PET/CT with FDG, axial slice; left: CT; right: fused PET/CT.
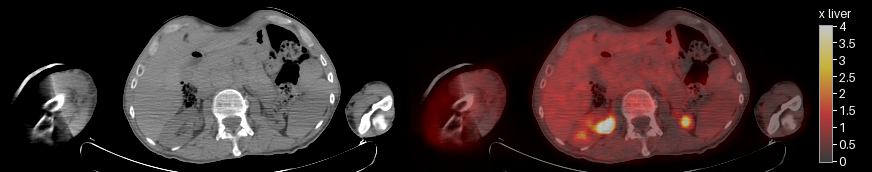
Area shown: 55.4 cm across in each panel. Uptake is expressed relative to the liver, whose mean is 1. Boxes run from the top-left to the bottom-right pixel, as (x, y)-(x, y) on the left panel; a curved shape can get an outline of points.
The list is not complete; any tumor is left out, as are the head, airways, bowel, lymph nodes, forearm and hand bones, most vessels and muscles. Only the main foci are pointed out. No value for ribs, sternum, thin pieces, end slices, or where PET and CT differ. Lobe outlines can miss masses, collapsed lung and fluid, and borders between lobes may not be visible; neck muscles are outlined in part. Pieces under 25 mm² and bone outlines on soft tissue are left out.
The slice passes through the abdomen.
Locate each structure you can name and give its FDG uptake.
The gallbladder is at (181, 69)-(189, 78). Left kidney (261, 97)-(286, 129): mean uptake 1.6 times the liver's. Right kidney (160, 111)-(198, 146): mean uptake 1.4 times the liver's. Liver, outline (251, 28) (255, 29) (254, 33) (232, 47) (209, 52) (200, 50) (191, 52) (190, 61) (180, 72) (182, 77) (180, 80) (181, 106) (164, 126) (157, 139) (145, 135) (137, 124) (135, 93) (138, 82) (155, 55) (160, 42) (177, 32) (182, 32) (182, 39) (187, 42) (189, 32) (193, 30) (221, 34), here 1.0 times the whole liver's mean. Pancreas, outline (239, 47) (250, 49) (256, 67) (268, 77) (272, 92) (262, 92) (251, 82) (246, 64) (238, 55) (234, 55) (226, 67) (211, 68) (200, 72) (200, 65) (207, 57), mean uptake 0.8 times the liver's. The spleen is at (287, 80)-(326, 136), mean uptake 0.7 times the liver's. The stomach is at (249, 30)-(269, 60), mean uptake 0.9 times the liver's. Aorta, (212, 70)-(233, 86), mean uptake 0.8 times the liver's. Inferior vena cava (198, 76)-(211, 96): mean uptake 0.9 times the liver's. Left deep back muscles, (242, 128)-(289, 152), mean uptake 0.4 times the liver's. Right deep back muscles (184, 138)-(231, 157): mean uptake 0.6 times the liver's. The left psoas is at (249, 98)-(259, 119). Right psoas at (203, 104)-(212, 127). Left humerus outline (387, 96) (391, 98) (390, 107) (384, 111) (374, 111) (368, 128) (360, 132) (362, 117) (375, 103): mean uptake 0.2 times the liver's. Vertebrae (parts of two levels) (213, 89)-(253, 139) and (238, 129)-(246, 136) and (222, 132)-(239, 155): mean uptake 1.1 times the liver's. The right ribs are at (136, 65)-(142, 75) and (131, 80)-(135, 87) and (130, 109)-(133, 117) and (147, 139)-(154, 144) and (172, 147)-(178, 150). The left ribs are at (320, 56)-(326, 65) and (328, 73)-(332, 81) and (330, 94)-(334, 103) and (316, 121)-(321, 128).
Increased uptake in or close to the left kidney lies at (272, 116)-(281, 126); peak above 4 times the liver's mean, the top of the scale. On PET there is increased uptake at (170, 133)-(176, 137) and (183, 116)-(205, 133), in or next to the right kidney (brightest of these: peak above 4 times the liver's mean, the top of the scale).